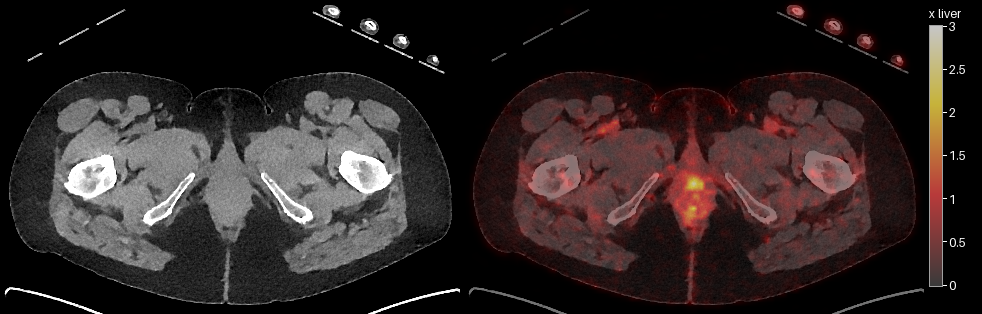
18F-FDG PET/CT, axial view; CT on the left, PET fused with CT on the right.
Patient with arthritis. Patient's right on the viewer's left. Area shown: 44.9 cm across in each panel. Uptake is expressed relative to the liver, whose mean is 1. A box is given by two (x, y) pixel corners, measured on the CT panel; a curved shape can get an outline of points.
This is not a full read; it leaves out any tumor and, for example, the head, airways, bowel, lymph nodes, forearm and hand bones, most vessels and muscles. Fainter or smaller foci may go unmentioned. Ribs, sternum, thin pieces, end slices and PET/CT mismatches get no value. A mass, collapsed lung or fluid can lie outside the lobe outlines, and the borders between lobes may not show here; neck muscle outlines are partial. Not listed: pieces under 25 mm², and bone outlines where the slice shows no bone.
The slice passes through the pelvis.
The left gluteus maximus is at (292, 197)-(402, 269), about 0.2 x liver. The right gluteus maximus is at (52, 197)-(165, 266), about 0.2 x liver. Left iliopsoas muscle: (329, 141)-(340, 154). Right iliopsoas muscle: (114, 150)-(120, 157). Left ischiopubic ramus and ischium outline (261, 173) (267, 173) (292, 201) (310, 209) (313, 213) (311, 219) (301, 223) (288, 216) (264, 185): about 0.3 x liver. The right ischiopubic ramus and ischium are at outline (189, 173) (194, 173) (193, 180) (180, 193) (171, 212) (151, 225) (143, 222) (144, 213) (167, 200), about 0.3 x liver. Left femur (339, 149)-(389, 193): about 0.4 x liver. Right femur, (69, 154)-(117, 198), about 0.4 x liver.
Further areas of uptake in the abdomen or pelvis: (225, 179)-(237, 187); up to 2.7 x liver.